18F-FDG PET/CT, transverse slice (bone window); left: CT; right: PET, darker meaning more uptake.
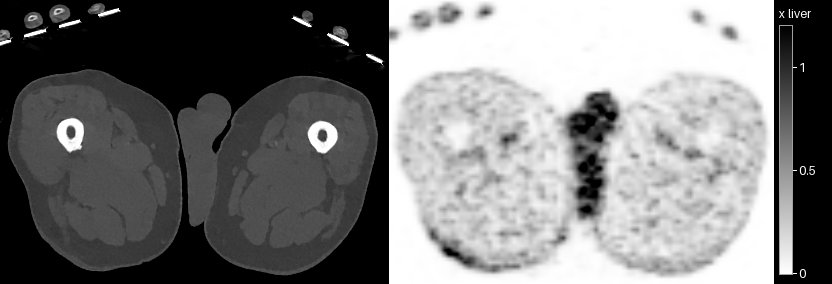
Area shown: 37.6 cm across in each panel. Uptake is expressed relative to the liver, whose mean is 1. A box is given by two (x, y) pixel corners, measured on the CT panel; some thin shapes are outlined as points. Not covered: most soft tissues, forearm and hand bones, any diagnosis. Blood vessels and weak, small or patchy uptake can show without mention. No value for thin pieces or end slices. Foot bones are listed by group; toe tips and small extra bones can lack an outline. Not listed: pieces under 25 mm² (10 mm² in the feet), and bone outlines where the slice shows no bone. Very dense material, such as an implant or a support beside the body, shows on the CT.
Thigh level.
| Structure | Location | Uptake |
|---|---|---|
| left femur | (308, 118)-(338, 153) | mean uptake 0.1 times the liver's |
| right femur | (56, 115)-(84, 151) | mean uptake 0.1 times the liver's |
Increased uptake between the thighs covers (186, 144)-(214, 216) (peak above 1.2 times the liver's mean, the top of the scale). There is a focus of increased uptake between the thighs (peak above 1.2 times the liver's mean, the top of the scale), at (180, 94)-(228, 142). A focus of increased uptake lies in the right thigh, at (54, 245)-(84, 264); peak above 1.2 times the liver's mean, the top of the scale. A blood vessel, other physiologic uptake, inflammation or a lesion can look like this.